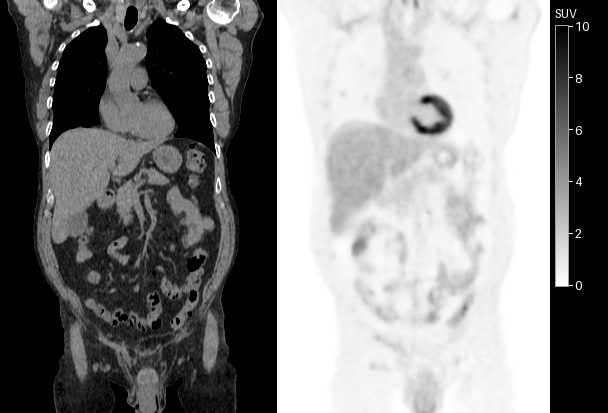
18F-FDG PET/CT, coronal view; CT on the left, PET in inverted gray scale on the right.
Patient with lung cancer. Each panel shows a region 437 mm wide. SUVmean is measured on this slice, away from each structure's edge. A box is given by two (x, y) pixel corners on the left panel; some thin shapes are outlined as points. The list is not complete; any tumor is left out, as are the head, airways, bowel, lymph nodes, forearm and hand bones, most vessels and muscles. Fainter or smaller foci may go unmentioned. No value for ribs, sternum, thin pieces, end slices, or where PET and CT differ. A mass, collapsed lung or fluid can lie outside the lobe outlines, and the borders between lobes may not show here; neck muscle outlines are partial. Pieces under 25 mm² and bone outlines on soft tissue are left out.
The plane lies in the middle of the trunk.
Structures:
Gallbladder: (67, 211)-(87, 236); mean SUV 1.3
Liver: (49, 128)-(157, 243); mean SUV 2.8
Lower lobe of the left lung: (175, 109)-(215, 152); mean SUV 0.3
Lower lobe of the right lung: outline (81, 123) (92, 123) (92, 126) (74, 126) (65, 129) (53, 139) (49, 148) (49, 134) (55, 134) (56, 132) (63, 130) (65, 127) (70, 127) (71, 125) (80, 125)
Middle lobe of the right lung: (51, 88)-(101, 134); mean SUV 0.5
Upper lobe of the left lung: (145, 21)-(208, 124); mean SUV 0.4
Upper lobe of the right lung: (54, 25)-(106, 90); mean SUV 0.5
Pancreas: (115, 181)-(137, 224) and (145, 169)-(168, 185); mean SUV 1.8
Stomach with its contents: (152, 146)-(181, 173); mean SUV 1.8
Left lobe of the thyroid: (139, 7)-(145, 18)
Right lobe of the thyroid: (115, 0)-(124, 24); mean SUV 1.4
Heart muscle: outline (150, 98) (157, 98) (167, 105) (174, 118) (174, 127) (171, 133) (159, 140) (139, 136) (135, 133) (131, 120) (132, 118) (146, 134) (157, 135) (166, 131) (169, 126) (169, 120) (161, 107) (156, 104) (142, 104); mean SUV 5.7
Right atrium: (97, 95)-(130, 133); mean SUV 1.8
Left ventricle: (131, 105)-(168, 134); mean SUV 4.0
Right ventricle: (129, 127)-(133, 133)
Aorta: (109, 46)-(146, 111); mean SUV 2.0
Portal or splenic vein: (109, 163)-(114, 169) and (138, 179)-(144, 185)
Pulmonary artery: (129, 69)-(146, 89); mean SUV 1.9
Left clavicle: (177, 0)-(188, 10)
Right clavicle: (83, 0)-(94, 11); mean SUV 0.4
Left humerus: (206, 0)-(238, 24); mean SUV 0.3
Right humerus: (43, 0)-(55, 8)
Right ribs: (87, 19)-(97, 27) and (71, 32)-(78, 38) and (59, 44)-(64, 52) and (52, 62)-(57, 69) and (49, 79)-(54, 87) and (47, 97)-(51, 108) and (46, 123)-(51, 136) and (45, 153)-(48, 166) and (46, 190)-(51, 201)
Left ribs: (166, 19)-(177, 25) and (185, 32)-(192, 39) and (199, 46)-(205, 52) and (206, 60)-(211, 68) and (208, 76)-(212, 83) and (208, 93)-(213, 103) and (209, 114)-(215, 127) and (215, 144)-(219, 157) and (216, 178)-(220, 192)
There is also increased uptake at (76, 241)-(85, 250) (SUV up to 4.9 here), outside the named organs.